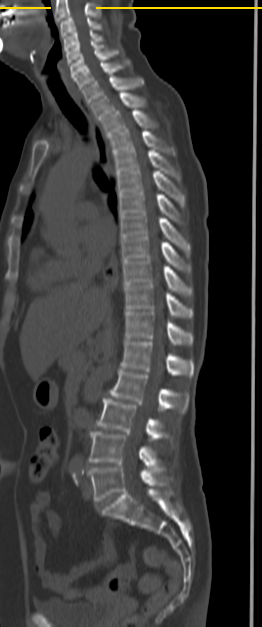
Sagittal CT along the spine; the yellow line, broken over the vertebra, marks the level of the next picture.
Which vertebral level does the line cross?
Level: C2.
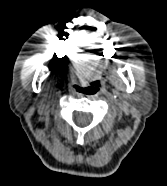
Transverse CT slice, soft-tissue window.
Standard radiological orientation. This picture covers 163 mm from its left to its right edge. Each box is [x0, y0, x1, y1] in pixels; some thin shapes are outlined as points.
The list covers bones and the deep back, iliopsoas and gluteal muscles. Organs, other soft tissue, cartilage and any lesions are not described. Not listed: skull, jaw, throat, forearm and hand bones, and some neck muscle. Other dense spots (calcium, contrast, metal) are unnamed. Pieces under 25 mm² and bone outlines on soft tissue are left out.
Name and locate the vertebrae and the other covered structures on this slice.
C2 vertebra: [60, 96, 107, 143]